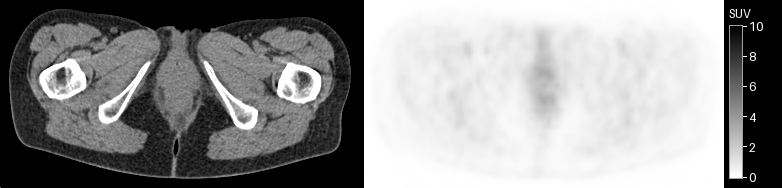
[18F]FDG PET/CT, transverse slice; CT on the left, PET in inverted gray scale on the right.
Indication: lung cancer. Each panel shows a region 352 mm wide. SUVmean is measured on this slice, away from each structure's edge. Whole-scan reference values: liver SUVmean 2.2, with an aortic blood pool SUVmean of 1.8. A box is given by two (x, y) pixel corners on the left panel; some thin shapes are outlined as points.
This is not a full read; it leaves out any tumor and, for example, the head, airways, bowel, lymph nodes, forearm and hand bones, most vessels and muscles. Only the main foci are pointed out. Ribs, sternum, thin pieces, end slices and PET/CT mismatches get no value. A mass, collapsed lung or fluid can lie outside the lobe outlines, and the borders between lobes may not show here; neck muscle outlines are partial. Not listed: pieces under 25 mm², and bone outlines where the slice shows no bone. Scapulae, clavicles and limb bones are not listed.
Pelvis.
| Structure | Location | Uptake |
|---|---|---|
| left gluteus maximus | (210, 109)-(310, 159) | SUVmean about 0.7 |
| right gluteus maximus | (45, 103)-(143, 151) | SUVmean about 0.7 |
| left iliopsoas | (273, 58)-(284, 68) | - |
| right iliopsoas | (76, 52)-(89, 65) | - |
| left hip bone | outline (205, 62) (229, 94) (256, 109) (253, 127) (235, 125) (228, 106) (209, 78) | SUVmean about 0.8 |
| right hip bone | outline (145, 63) (148, 63) (147, 68) (119, 116) (115, 121) (100, 121) (100, 106) (121, 94) | SUVmean about 0.8 |